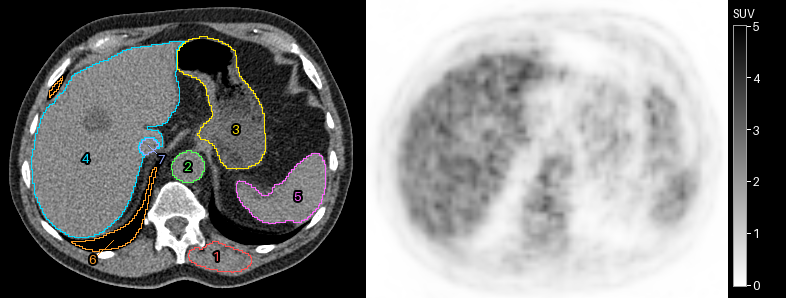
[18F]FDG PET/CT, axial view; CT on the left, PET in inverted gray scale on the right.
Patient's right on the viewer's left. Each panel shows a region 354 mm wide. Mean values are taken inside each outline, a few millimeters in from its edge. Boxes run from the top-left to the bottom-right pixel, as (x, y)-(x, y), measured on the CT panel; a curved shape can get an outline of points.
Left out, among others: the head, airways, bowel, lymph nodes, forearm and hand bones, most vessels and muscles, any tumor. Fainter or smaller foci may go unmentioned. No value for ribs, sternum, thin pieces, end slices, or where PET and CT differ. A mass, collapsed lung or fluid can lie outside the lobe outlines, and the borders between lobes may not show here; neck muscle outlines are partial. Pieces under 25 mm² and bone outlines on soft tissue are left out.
Lower chest and upper abdomen.
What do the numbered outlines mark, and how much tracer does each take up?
1: left deep back muscles, SUVmean about 0.6
2: aorta, SUVmean about 1.9, similar to the liver
3: stomach, SUVmean about 0.9, below the liver
4: liver, SUVmean about 2.2
5: spleen, SUVmean about 1.2, below the liver
6: right lower lobe
7: inferior vena cava
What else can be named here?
Left lower lobe: outline (211, 200) (216, 214) (243, 232) (278, 237) (298, 229) (281, 242) (239, 242) (225, 236) (214, 225) (209, 214)
Right deep back muscles: (111, 243)-(171, 272); SUVmean about 0.8
Vertebrae (parts of two levels): (149, 183)-(204, 248) and (162, 233)-(193, 262); SUVmean about 1.9
Right ribs: (49, 65)-(65, 84) and (31, 116)-(37, 132) and (23, 162)-(29, 186) and (42, 221)-(60, 239) and (97, 252)-(113, 257)
Left ribs: (306, 68)-(321, 88) and (327, 114)-(332, 128) and (330, 152)-(336, 169) and (307, 208)-(323, 227) and (256, 245)-(273, 252)